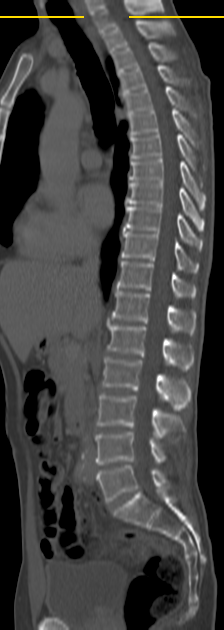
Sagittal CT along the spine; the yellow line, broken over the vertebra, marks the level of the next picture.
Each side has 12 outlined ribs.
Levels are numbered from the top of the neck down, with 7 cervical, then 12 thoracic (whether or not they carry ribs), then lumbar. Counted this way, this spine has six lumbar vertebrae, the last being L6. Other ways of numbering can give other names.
The line crosses the T1 vertebral body.
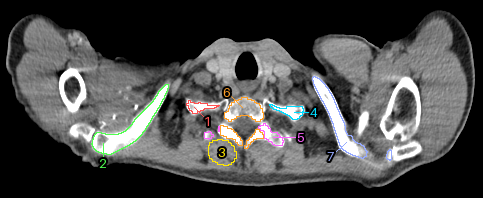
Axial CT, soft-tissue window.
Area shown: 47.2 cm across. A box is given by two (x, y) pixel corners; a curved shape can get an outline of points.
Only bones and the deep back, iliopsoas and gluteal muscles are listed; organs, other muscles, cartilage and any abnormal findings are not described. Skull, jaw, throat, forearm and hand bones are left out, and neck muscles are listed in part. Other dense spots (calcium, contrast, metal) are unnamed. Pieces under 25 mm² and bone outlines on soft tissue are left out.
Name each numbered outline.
1: right 1st rib
2: right clavicle
3: right deep back muscles
4: left 1st rib
5: T2 vertebra
6: T1 vertebra
7: left clavicle
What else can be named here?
Left humerus: (379, 77)-(420, 142)
Right humerus: (59, 68)-(85, 113)
Left scapula: (391, 139)-(420, 160) and (352, 113)-(366, 142)
Right scapula: (69, 123)-(94, 141)
Left deep back muscles: (249, 143)-(276, 170)